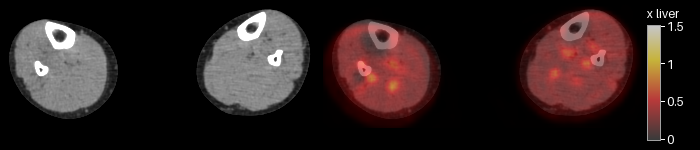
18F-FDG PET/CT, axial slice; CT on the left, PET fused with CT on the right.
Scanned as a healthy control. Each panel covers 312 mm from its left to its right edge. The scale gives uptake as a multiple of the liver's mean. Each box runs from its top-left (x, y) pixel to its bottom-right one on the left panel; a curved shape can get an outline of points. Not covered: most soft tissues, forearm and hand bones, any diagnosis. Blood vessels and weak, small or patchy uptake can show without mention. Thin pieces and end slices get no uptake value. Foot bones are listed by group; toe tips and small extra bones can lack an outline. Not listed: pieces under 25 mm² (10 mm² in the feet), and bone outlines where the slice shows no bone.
Lower legs.
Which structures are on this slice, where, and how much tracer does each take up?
| Structure | Location | Uptake |
|---|---|---|
| left fibula | (268, 50) to (281, 66) | - |
| right fibula | (35, 61) to (47, 75) | - |
| left tibia | (237, 12) to (265, 41) | mean uptake 0.1 times the liver's |
| right tibia | (45, 22) to (74, 49) | mean uptake 0.2 times the liver's |